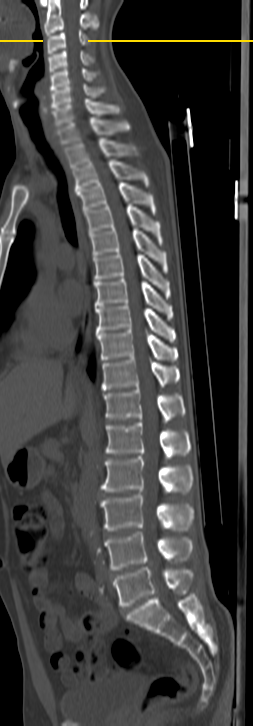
The yellow line on this side view shows where the following axial slice lies.
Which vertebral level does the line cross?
The line crosses the C3 vertebral body.
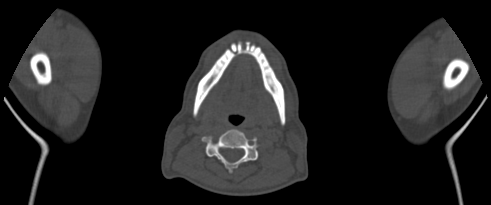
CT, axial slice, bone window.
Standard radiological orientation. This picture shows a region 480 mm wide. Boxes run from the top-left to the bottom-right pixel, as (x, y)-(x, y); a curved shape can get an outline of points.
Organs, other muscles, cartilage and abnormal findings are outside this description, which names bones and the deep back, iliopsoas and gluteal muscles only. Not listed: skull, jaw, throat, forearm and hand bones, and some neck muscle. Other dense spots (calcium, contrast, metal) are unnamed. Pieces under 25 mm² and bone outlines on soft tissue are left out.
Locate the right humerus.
At (30, 51)-(51, 86).
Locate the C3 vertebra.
At (202, 129)-(258, 171).
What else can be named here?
Left humerus: (442, 57)-(469, 90)